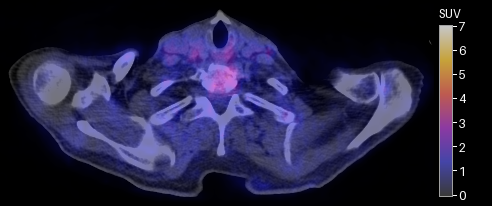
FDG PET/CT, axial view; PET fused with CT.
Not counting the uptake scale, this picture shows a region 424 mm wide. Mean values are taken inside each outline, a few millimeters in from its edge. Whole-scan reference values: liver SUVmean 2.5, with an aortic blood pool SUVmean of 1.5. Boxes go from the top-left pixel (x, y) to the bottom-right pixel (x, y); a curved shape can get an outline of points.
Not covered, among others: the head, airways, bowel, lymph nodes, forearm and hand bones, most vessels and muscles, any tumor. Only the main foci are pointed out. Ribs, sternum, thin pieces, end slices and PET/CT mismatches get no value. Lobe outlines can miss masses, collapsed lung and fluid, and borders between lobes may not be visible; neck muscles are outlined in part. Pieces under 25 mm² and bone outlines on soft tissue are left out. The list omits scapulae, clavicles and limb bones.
Level of the thoracic inlet.
Left deep back muscles, (227, 119) to (257, 148), SUVmean 0.8. Right deep back muscles, (186, 119) to (215, 147), SUVmean 1.1. Vertebrae (parts of two levels), (201, 66) to (237, 90) and outline (235, 94) (254, 113) (235, 114) (226, 122) (222, 134) (223, 153) (218, 154) (221, 141) (219, 123) (209, 114) (185, 122) (181, 121) (181, 115) (195, 106) (199, 97) (205, 97) (212, 111) (222, 115), SUVmean 2.1. The right ribs are at (192, 72) to (199, 78) and (152, 80) to (172, 94) and outline (189, 96) (192, 96) (193, 99) (173, 113) (171, 118) (165, 122) (152, 124) (149, 121) (156, 112). Left ribs: (267, 79) to (286, 94) and outline (245, 93) (291, 112) (292, 124) (278, 121) (270, 110) (245, 97).